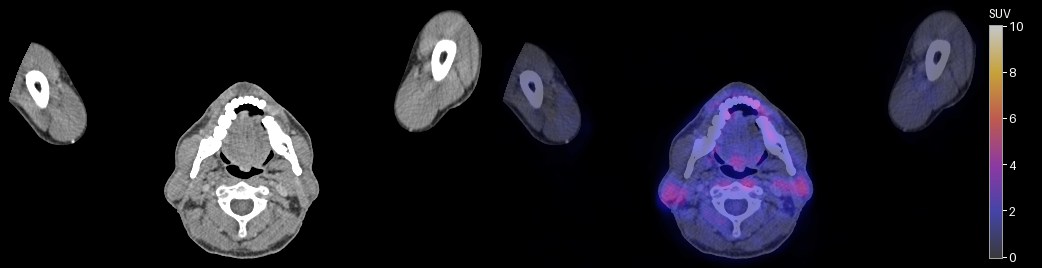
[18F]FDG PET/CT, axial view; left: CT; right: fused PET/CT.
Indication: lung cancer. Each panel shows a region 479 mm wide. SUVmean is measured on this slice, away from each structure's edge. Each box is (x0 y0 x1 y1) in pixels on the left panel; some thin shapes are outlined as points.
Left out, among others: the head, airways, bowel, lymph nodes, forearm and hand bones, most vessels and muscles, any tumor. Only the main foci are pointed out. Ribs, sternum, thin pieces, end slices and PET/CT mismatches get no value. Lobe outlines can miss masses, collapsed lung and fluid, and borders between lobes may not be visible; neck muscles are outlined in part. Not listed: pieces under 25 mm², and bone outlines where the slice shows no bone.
Level of the upper cervical spine.
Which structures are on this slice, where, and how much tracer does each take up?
Left humerus (432 38 455 79): SUVmean about 0.6. Right humerus, (26 69 48 106), SUVmean about 0.8. Cervical vertebra (217 182 268 236): SUVmean about 2.1.
Focal uptake at the level of the upper neck, left of the midline, next to the spine, at (246 178 260 187): peak SUV 4.6 in this picture. There is a focus of increased uptake at the level of the upper neck, far left of the midline (peak SUV 4.5 in this picture), at (279 177 313 196). A focus of increased uptake lies at the level of the upper neck, far right of the midline, at (167 183 191 203); peak SUV 4.3 in this picture. There is a focus of increased uptake at the level of the upper neck, over 4 cm in front of the spine (peak SUV 3.9 in this picture), at (251 98 279 139). Focal uptake at the level of the upper neck, near the midline, in front of the spine, at (236 156 248 167): peak SUV 3.9 in this picture. A focus of increased uptake lies at the level of the upper neck, over 4 cm in front of the spine, near the midline, at (230 110 237 117); peak SUV 3.4 in this picture. At the edge of a vertebra, degenerative change or muscle can take up FDG; infection, inflammation or a tumor can look the same.